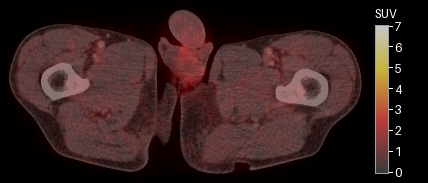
PET/CT with FDG, axial view; PET fused with CT.
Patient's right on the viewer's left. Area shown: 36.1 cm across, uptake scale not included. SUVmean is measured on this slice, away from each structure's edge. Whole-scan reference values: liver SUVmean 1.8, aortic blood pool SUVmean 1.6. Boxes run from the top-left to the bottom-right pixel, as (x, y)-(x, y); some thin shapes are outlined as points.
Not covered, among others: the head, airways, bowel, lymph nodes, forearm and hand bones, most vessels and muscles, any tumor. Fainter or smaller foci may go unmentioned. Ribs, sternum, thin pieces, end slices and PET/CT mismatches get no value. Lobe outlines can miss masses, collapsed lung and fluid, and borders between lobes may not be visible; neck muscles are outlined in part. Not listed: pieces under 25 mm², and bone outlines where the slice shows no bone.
Level of the upper thighs, below the pelvic bones.
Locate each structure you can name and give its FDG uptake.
Left gluteus maximus, (216, 115)-(307, 155), SUVmean about 0.7. Right gluteus maximus, (59, 110)-(133, 157), SUVmean about 0.6. Left femur (276, 69)-(327, 106): SUVmean about 0.7. Right femur (41, 63)-(89, 99): SUVmean about 0.6.